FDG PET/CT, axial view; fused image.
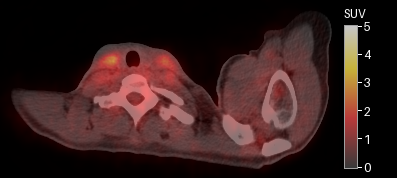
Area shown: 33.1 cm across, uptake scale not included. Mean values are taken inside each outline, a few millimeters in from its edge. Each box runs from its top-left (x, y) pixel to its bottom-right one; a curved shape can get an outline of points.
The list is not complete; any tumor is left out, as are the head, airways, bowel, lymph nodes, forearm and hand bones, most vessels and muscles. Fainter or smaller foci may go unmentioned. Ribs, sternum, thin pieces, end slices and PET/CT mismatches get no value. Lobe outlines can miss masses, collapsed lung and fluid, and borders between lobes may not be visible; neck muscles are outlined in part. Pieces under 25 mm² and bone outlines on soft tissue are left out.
Lower neck and top of the chest.
On this slice:
- Left thyroid lobe: (136, 50) to (149, 66)
- Right thyroid lobe: (116, 51) to (127, 68)
- Left deep back muscles: (141, 115) to (165, 139); SUVmean 0.5
- Right deep back muscles: (101, 109) to (129, 134); SUVmean 0.7
- Left clavicle: (222, 115) to (255, 143); SUVmean 0.6
- Left humerus: (261, 69) to (296, 130); SUVmean 0.7
- Left scapula: (262, 137) to (289, 156); SUVmean 0.5
- Vertebrae (parts of three levels): (122, 74) to (144, 85) and outline (145, 85) (159, 99) (135, 122) (123, 105) (99, 105) (101, 97) (116, 94) (122, 88) (136, 90) and (160, 108) to (169, 119); SUVmean 1.2
- Left ribs: (156, 87) to (182, 104) and (167, 104) to (193, 123)